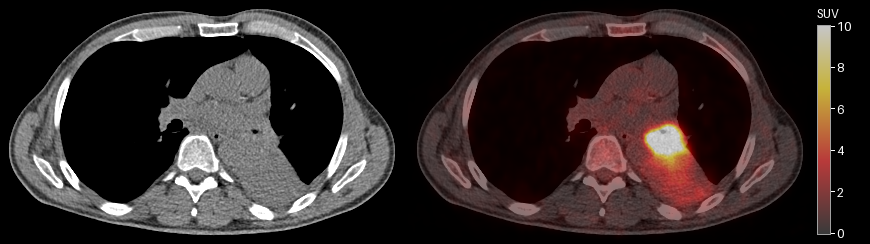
PET/CT with FDG, transverse slice; CT on the left, PET fused with CT on the right.
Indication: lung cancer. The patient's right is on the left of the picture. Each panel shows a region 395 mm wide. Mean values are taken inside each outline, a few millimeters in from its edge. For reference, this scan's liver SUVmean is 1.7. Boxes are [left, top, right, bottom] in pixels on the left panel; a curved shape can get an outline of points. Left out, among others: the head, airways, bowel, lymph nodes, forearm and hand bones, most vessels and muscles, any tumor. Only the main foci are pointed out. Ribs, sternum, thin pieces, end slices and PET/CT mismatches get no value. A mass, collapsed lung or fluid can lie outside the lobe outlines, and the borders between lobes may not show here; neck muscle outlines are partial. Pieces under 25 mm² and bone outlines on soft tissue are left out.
Thoracic level.
[{"structure": "right lower lobe", "location": "[60, 102, 187, 202]", "uptake": "SUVmean 0.4, well below the liver"}, {"structure": "right middle lobe", "location": "[91, 82, 173, 118]", "uptake": "SUVmean 0.3, well below the liver"}, {"structure": "left upper lobe", "location": "[245, 35, 342, 182]", "uptake": "SUVmean 0.4, well below the liver"}, {"structure": "right upper lobe", "location": "[65, 37, 247, 104]", "uptake": "SUVmean 0.3, well below the liver"}, {"structure": "left atrium", "location": "[202, 105, 238, 125]", "uptake": "SUVmean 1.1, below the liver"}, {"structure": "aorta", "location": "[202, 68, 235, 96] and [219, 139, 244, 165]", "uptake": "SUVmean 1.1, below the liver"}, {"structure": "junction of the right ventricular outflow tract and the main pulmonary artery", "location": "[236, 57, 269, 93]", "uptake": "SUVmean 0.8, below the liver"}, {"structure": "pulmonary artery", "location": "[165, 109, 179, 121]"}, {"structure": "left deep back muscles", "location": "[200, 189, 242, 221]", "uptake": "SUVmean 0.5"}, {"structure": "right deep back muscles", "location": "[148, 188, 189, 219]", "uptake": "SUVmean 0.5"}, {"structure": "left scapula", "location": "outline 362,160 365,161 362,170 338,190 333,191 334,185 346,172"}, {"structure": "right scapula", "location": "outline 35,156 49,164 61,182 61,187 55,185 39,169 34,160"}, {"structure": "sternum", "location": "[197, 22, 238, 36]"}, {"structure": "vertebra", "location": "[177, 135, 216, 171] and outline 176,179 196,186 211,182 215,182 216,185 215,187 205,188 199,194 198,199 194,201 190,191 184,185 177,184", "uptake": "SUVmean 2.1"}, {"structure": "right ribs", "location": "[114, 31, 139, 41] and [54, 80, 68, 125] and [60, 162, 79, 190] and [166, 173, 174, 178] and [102, 203, 132, 215]"}, {"structure": "left ribs", "location": "outline 296,34 318,49 335,66 339,82 315,54 294,42 and [327, 137, 346, 178] and [220, 170, 231, 180] and [288, 194, 315, 211] and [250, 205, 272, 218]"}]
Increased uptake in the chest, left of the midline, next to the left upper lobe and the aorta covers [235, 121, 301, 203] (peak above SUV 10, the top of the scale).